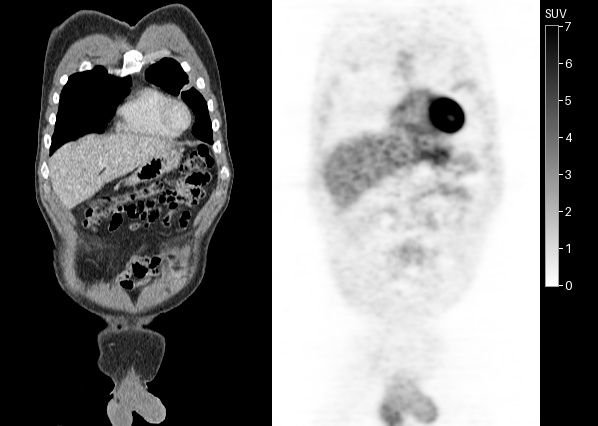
FDG PET/CT, coronal reformat; CT on the left, PET in inverted gray scale on the right.
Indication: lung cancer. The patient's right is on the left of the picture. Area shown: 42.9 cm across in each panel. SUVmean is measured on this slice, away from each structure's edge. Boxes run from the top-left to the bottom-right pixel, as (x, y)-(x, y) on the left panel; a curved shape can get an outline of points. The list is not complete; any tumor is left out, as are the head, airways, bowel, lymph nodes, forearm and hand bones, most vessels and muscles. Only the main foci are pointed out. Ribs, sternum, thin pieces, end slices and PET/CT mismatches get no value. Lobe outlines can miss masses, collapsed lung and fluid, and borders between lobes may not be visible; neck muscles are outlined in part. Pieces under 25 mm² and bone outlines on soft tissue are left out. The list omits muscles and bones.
The plane lies in the front part of the trunk.
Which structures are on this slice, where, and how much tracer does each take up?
[{"structure": "liver", "location": "(49, 133)-(172, 207)", "uptake": "SUVmean about 3.0"}, {"structure": "right middle lobe", "location": "(51, 92)-(128, 149)", "uptake": "SUVmean about 0.6"}, {"structure": "left upper lobe", "location": "outline (164, 58) (170, 58) (177, 62) (182, 72) (185, 73) (188, 82) (183, 84) (182, 91) (193, 88) (204, 99) (207, 107) (207, 117) (210, 120) (211, 142) (198, 138) (192, 132) (192, 128) (195, 127) (195, 114) (180, 95) (172, 95) (155, 83) (148, 82) (145, 78) (145, 71)", "uptake": "SUVmean about 0.6"}, {"structure": "right upper lobe", "location": "(62, 68)-(130, 93)", "uptake": "SUVmean about 0.5"}, {"structure": "stomach", "location": "(124, 146)-(181, 185)", "uptake": "SUVmean about 2.5"}, {"structure": "myocardium", "location": "(159, 99)-(191, 132)", "uptake": "over SUV 7, where the scale ends"}, {"structure": "left ventricle", "location": "(169, 105)-(188, 128)", "uptake": "over SUV 7, where the scale ends"}, {"structure": "right ventricle", "location": "(119, 88)-(177, 136)", "uptake": "SUVmean about 3.5"}, {"structure": "portal and splenic vein", "location": "(100, 165)-(104, 168)"}]